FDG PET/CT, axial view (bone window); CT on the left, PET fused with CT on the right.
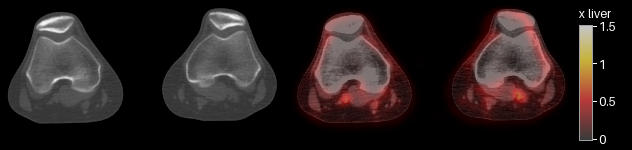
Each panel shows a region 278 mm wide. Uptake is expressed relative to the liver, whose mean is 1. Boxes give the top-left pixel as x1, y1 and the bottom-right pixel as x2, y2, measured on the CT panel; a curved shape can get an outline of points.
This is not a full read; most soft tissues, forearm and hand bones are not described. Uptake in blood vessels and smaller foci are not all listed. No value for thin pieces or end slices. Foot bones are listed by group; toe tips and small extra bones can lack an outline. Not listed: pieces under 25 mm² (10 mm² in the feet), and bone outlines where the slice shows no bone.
At or near the knees.
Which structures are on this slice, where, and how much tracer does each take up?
| Structure | Location | Uptake |
|---|---|---|
| left femur | x1=186 y1=30 x2=260 y2=88 | mean uptake 0.1 times the liver's |
| right femur | x1=26 y1=36 x2=100 y2=93 | mean uptake 0.1 times the liver's |
| left patella | x1=209 y1=11 x2=244 y2=30 | mean uptake 0.2 times the liver's |
| right patella | x1=37 y1=15 x2=73 y2=34 | mean uptake 0.1 times the liver's |